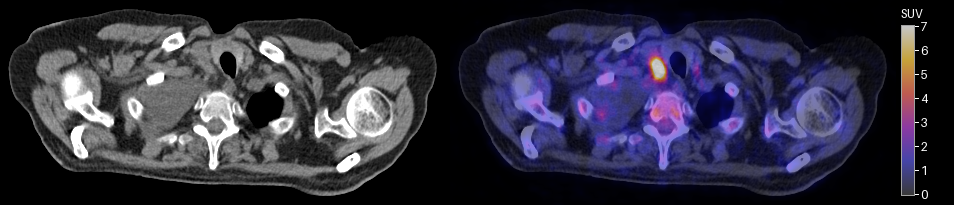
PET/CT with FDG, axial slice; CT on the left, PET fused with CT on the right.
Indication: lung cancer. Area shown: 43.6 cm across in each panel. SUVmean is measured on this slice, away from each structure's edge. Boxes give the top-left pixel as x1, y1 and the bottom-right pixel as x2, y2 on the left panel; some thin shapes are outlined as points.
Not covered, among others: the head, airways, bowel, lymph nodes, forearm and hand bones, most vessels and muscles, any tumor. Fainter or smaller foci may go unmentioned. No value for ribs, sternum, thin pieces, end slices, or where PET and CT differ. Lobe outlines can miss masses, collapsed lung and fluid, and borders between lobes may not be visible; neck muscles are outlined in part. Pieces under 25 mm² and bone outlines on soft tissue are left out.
Lower neck and top of the chest.
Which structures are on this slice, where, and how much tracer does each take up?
[{"structure": "upper lobe of the left lung", "location": "x1=248 y1=91 x2=281 y2=124"}, {"structure": "left lobe of the thyroid", "location": "x1=226 y1=42 x2=243 y2=66"}, {"structure": "right lobe of the thyroid", "location": "x1=210 y1=40 x2=225 y2=64"}, {"structure": "left paraspinal muscles", "location": "x1=220 y1=136 x2=250 y2=161", "uptake": "mean SUV 0.8"}, {"structure": "right paraspinal muscles", "location": "x1=179 y1=136 x2=207 y2=160", "uptake": "mean SUV 1.1"}, {"structure": "left clavicle", "location": "x1=261 y1=42 x2=285 y2=64", "uptake": "mean SUV 0.9"}, {"structure": "right clavicle", "location": "x1=160 y1=33 x2=183 y2=52", "uptake": "mean SUV 1.0"}, {"structure": "left humerus", "location": "x1=345 y1=87 x2=393 y2=137", "uptake": "mean SUV 0.7"}, {"structure": "right humerus", "location": "x1=59 y1=70 x2=88 y2=99"}, {"structure": "left scapula", "location": "x1=314 y1=109 x2=357 y2=137 and x1=337 y1=153 x2=360 y2=171", "uptake": "mean SUV 1.2"}, {"structure": "right scapula", "location": "x1=64 y1=90 x2=113 y2=125 and x1=70 y1=124 x2=87 y2=157", "uptake": "mean SUV 1.6"}, {"structure": "vertebrae (parts of three levels)", "location": "x1=209 y1=92 x2=231 y2=100 and outline 209,98 228,103 233,123 239,127 237,132 219,142 214,168 209,168 208,141 194,131 194,127 202,127 209,135 216,136 226,128 219,117 205,122 201,120 201,109 and x1=178 y1=135 x2=188 y2=143", "uptake": "mean SUV 3.1"}, {"structure": "right ribs", "location": "x1=146 y1=73 x2=162 y2=84 and x1=128 y1=99 x2=142 y2=118 and x1=194 y1=99 x2=202 y2=108 and x1=163 y1=134 x2=175 y2=141"}, {"structure": "left ribs", "location": "x1=274 y1=84 x2=287 y2=96 and x1=233 y1=104 x2=242 y2=113 and x1=269 y1=117 x2=292 y2=133"}]
There is a focus of increased uptake in the lower neck or upper chest, near the midline, next to the right lobe of the thyroid (peak above the display maximum of SUV 7), at x1=198 y1=54 x2=216 y2=82.